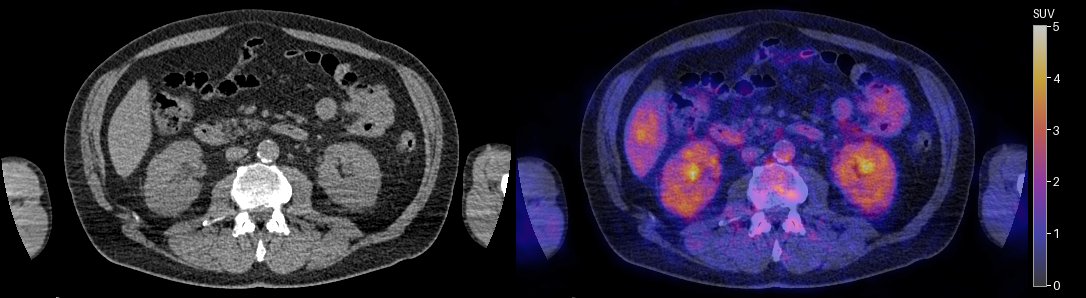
18F-FDG PET/CT, transverse slice; left: CT; right: fused PET/CT.
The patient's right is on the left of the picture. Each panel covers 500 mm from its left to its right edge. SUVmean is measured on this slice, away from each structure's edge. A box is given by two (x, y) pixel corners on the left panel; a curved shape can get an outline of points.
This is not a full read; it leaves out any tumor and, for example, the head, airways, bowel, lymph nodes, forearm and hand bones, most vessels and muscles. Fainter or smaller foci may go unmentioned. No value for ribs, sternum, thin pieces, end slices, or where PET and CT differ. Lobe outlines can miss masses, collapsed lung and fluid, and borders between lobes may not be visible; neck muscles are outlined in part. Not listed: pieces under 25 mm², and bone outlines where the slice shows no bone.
The slice passes through the abdomen.
On this slice:
- Left kidney: (318, 143)-(380, 205); SUVmean about 2.8
- Right kidney: (144, 140)-(200, 215); SUVmean about 2.7
- Liver: (107, 79)-(151, 176); SUVmean about 2.1
- Pancreas: (224, 119)-(242, 133) and (243, 119)-(250, 124)
- Aorta: (257, 139)-(279, 161); SUVmean about 2.0
- Inferior vena cava: (226, 146)-(247, 159)
- Left deep back muscles: (269, 225)-(342, 270); SUVmean about 0.9
- Right deep back muscles: (174, 228)-(253, 270); SUVmean about 1.0
- Left psoas: (284, 168)-(311, 213); SUVmean about 0.8
- Right psoas: (211, 177)-(230, 215); SUVmean about 0.8
- Vertebrae (parts of two levels): (237, 163)-(288, 233) and (232, 211)-(247, 236) and (203, 217)-(223, 226) and (241, 220)-(253, 233) and (268, 220)-(277, 230) and (257, 242)-(265, 259); SUVmean about 1.9
Increased uptake in or close to the left kidney lies at (346, 161)-(355, 170); peak SUV 4.5 in this picture. Increased uptake in or close to the right kidney lies at (174, 167)-(181, 178); peak SUV 4.9 in this picture.